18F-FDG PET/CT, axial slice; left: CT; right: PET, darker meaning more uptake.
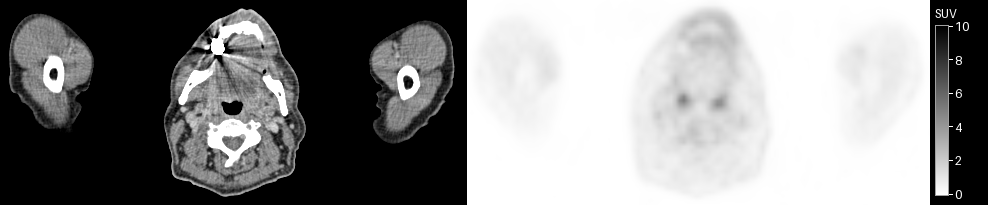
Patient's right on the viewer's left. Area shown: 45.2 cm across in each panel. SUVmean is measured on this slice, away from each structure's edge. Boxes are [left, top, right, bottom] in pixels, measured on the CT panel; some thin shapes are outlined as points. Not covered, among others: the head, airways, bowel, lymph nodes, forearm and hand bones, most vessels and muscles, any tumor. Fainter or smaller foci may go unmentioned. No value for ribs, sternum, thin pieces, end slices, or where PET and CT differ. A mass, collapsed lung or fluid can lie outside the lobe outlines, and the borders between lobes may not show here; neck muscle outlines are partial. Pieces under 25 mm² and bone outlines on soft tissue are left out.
Level of the middle cervical spine.
Left humerus, [397, 65, 419, 100], SUVmean 0.5. The right humerus is at [44, 55, 63, 92], SUVmean 0.5. Cervical vertebra, [207, 119, 260, 165], SUVmean 1.8.
A focus of increased uptake lies at the level of the middle of the neck, right of the midline, in front of the spine, at [210, 93, 223, 107]; peak SUV 5.0 in this picture. There is a focus of increased uptake at the level of the middle of the neck, left of the midline, in front of the spine (peak SUV 4.4 in this picture), at [245, 96, 258, 108].